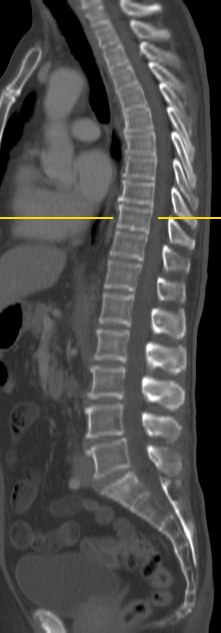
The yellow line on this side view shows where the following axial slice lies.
Level: T10.
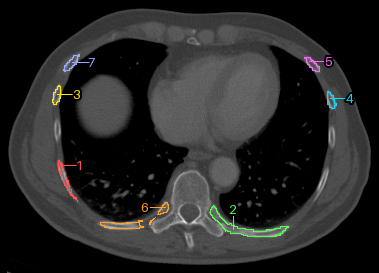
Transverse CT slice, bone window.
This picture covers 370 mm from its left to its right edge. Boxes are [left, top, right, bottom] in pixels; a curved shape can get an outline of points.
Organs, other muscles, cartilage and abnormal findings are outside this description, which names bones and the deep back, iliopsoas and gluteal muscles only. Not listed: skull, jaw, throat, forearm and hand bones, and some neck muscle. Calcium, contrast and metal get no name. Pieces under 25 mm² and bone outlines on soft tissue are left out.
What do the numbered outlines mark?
1: right 9th rib
2: left 10th rib
3: right 7th rib
4: left 7th rib
5: left 6th rib
6: right 10th rib
7: right 6th rib
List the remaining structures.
Part of T9: [184, 232, 193, 247]
T10 vertebra: [152, 171, 222, 236]
Left 8th rib: [329, 126, 334, 147]
Left 9th rib: [314, 169, 328, 201]
Right 8th rib: [55, 120, 60, 141]
Sternum: [188, 37, 195, 43]
Left deep back muscles: [194, 231, 245, 251]
Right deep back muscles: [132, 229, 182, 248]